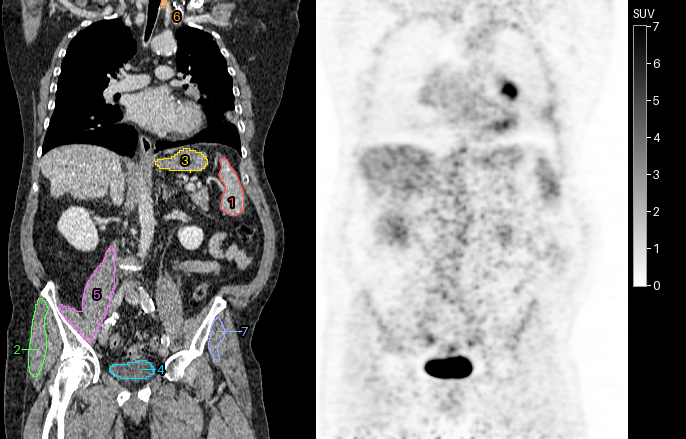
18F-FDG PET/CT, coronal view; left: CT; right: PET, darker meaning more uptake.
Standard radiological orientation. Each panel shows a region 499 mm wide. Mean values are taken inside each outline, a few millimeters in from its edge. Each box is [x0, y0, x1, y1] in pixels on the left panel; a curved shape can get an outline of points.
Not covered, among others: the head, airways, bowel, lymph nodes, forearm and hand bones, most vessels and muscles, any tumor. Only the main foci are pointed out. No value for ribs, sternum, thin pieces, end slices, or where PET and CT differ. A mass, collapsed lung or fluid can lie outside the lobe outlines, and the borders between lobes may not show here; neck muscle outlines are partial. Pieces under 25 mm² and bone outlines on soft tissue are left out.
The plane lies in the middle of the trunk.
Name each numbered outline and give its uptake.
1: spleen, SUVmean about 2.4
2: right gluteus medius, SUVmean about 0.8
3: stomach, SUVmean about 2.2
4: urinary bladder, peak over SUV 7, where the scale ends
5: right iliopsoas, SUVmean about 1.1
6: left thyroid lobe
7: left gluteus minimus, SUVmean about 0.9
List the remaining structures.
Left adrenal gland: [161, 184, 174, 202]
Right adrenal gland: [105, 199, 111, 205]
Left kidney: [178, 225, 203, 249]; SUVmean about 2.5
Right kidney: [57, 206, 97, 250]; SUVmean about 2.7
Liver: [41, 144, 119, 200] and [166, 150, 171, 153]; SUVmean about 2.6
Left lower lobe: outline 220,122 229,122 236,129 240,153 228,143 205,142 204,140 203,142 180,143 179,145 162,147 155,151 157,149 155,143 157,141 165,141 166,143 187,141 195,137 197,133 201,133 204,129; SUVmean about 0.4
Right lower lobe: [42, 103, 135, 155]; SUVmean about 0.5
Right middle lobe: [55, 92, 114, 110]
Left upper lobe: [175, 26, 231, 125]; SUVmean about 0.6
Right upper lobe: [56, 19, 135, 102]; SUVmean about 0.4
Pancreas: [190, 188, 207, 209]; SUVmean about 1.2
Right thyroid lobe: [141, 0, 146, 3]
Myocardium: [171, 99, 203, 138]; SUVmean about 2.6
Left atrium: [127, 88, 175, 132]; SUVmean about 2.0
Left ventricle: [171, 107, 187, 130]
Aorta: [136, 173, 154, 258] and [150, 36, 175, 53]; SUVmean about 2.2
Left iliac artery: [139, 287, 153, 312] and [161, 334, 168, 344]; SUVmean about 2.0
Right iliac artery: [102, 311, 117, 329]
Left common iliac vein: [126, 289, 139, 305]; SUVmean about 2.4
Left external iliac vein: [159, 343, 168, 355]; SUVmean about 1.1
Right common iliac vein: [108, 289, 123, 310]; SUVmean about 1.6
Right iliac vein: [98, 330, 107, 344]; SUVmean about 2.1
Inferior vena cava: [108, 163, 123, 205]; SUVmean about 2.2
Portal and splenic vein: [185, 182, 194, 190]
Pulmonary artery: [108, 75, 149, 95] and [155, 66, 171, 80]; SUVmean about 1.7
Left gluteus medius: [221, 317, 234, 352]; SUVmean about 0.9
Right gluteus minimus: [45, 311, 61, 365]; SUVmean about 0.9
Left iliopsoas: [155, 278, 212, 350] and [195, 370, 212, 399]; SUVmean about 1.1
Left ilium, acetabulum and superior pubic ramus: outline 216,296 224,300 225,305 213,317 201,354 190,358 182,370 182,376 179,378 175,380 165,378 160,374 160,371 166,360 169,356 179,351 187,351 190,348 191,341 197,330 209,316; SUVmean about 1.5
Left pubic bone: [138, 386, 150, 402]; SUVmean about 1.4
Right ilium and acetabulum: outline 48,281 51,281 53,285 55,303 62,316 91,347 93,354 96,356 99,372 95,382 93,382 94,373 92,370 90,371 91,374 79,361 63,361 61,357 63,354 63,340 60,328 46,298 41,294; SUVmean about 1.4
Right pubic bone: [117, 390, 129, 404]; SUVmean about 1.3
Left clavicle: [190, 0, 202, 7]; SUVmean about 1.6
Right femur: [42, 358, 91, 438]; SUVmean about 0.9
Vertebra: [121, 266, 133, 269]
Right ribs: [104, 15, 116, 18] and [82, 21, 90, 25] and [68, 32, 75, 37] and [59, 49, 64, 55] and [53, 68, 59, 76] and [51, 84, 55, 91] and [48, 101, 53, 108] and [44, 118, 48, 128] and [37, 146, 41, 157] and [33, 182, 36, 190]
Left ribs: [188, 23, 201, 29] and [212, 32, 218, 38] and [220, 49, 227, 55] and [228, 68, 234, 74] and [232, 86, 238, 95] and [235, 105, 241, 113] and [238, 122, 243, 132] and [241, 146, 246, 157] and [243, 174, 248, 181]
Increased uptake in or close to the right kidney lies at [79, 227, 83, 230], [79, 235, 84, 237] and [86, 231, 88, 234]; brightest of these: peak SUV 4.8 in this picture.
Focal uptake in the chest, left of the midline, next to the left upper lobe and the myocardium, at [184, 81, 201, 100]: peak over SUV 7, where the scale ends.
There is also increased uptake at [133, 347, 138, 352] and [112, 336, 117, 342] (highest among them: peak SUV 5.4 in this picture), outside the named organs.